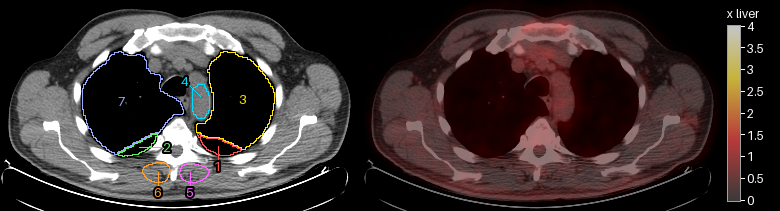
18F-FDG PET/CT, transverse slice; CT on the left, PET fused with CT on the right.
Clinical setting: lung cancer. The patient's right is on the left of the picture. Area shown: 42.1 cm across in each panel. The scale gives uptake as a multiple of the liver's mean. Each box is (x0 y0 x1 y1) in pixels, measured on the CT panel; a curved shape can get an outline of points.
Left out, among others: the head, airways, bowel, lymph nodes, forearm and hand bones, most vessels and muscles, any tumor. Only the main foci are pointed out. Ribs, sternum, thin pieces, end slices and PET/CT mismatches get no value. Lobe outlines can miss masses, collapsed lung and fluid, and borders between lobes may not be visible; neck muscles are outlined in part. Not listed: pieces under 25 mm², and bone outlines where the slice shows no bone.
The slice passes through the chest.
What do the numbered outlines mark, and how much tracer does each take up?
1: lower lobe of the left lung
2: lower lobe of the right lung
3: upper lobe of the left lung, about 0.2 x liver
4: aorta
5: left paraspinal muscles, about 0.3 x liver
6: right paraspinal muscles, about 0.3 x liver
7: upper lobe of the right lung, about 0.3 x liver
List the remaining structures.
Left clavicle: (204 44 214 53)
Right clavicle: (150 43 161 53)
Left scapula: outline 303,115 314,115 315,121 304,125 297,141 275,159 273,171 250,170 240,174 244,168 268,163 290,145 298,135
Right scapula: outline 46,121 58,122 60,140 76,158 85,162 95,171 117,173 117,176 114,178 104,176 92,179 88,167 80,160 76,160 62,147 57,132 53,129 44,128 44,123
Sternum: (152 23 209 41)
Vertebrae (parts of two levels): (164 119 191 139) and (156 137 205 164) and (171 165 176 179)
Right ribs: (123 46 129 53) and (93 51 107 67) and (74 84 79 102) and (76 117 86 133) and (153 136 163 149) and (91 148 111 162)
Left ribs: (233 45 242 53) and (258 60 271 75) and (276 87 281 107) and (261 126 274 143) and (190 137 206 153) and (230 153 254 163)